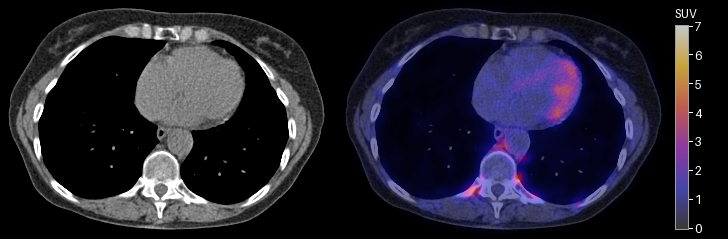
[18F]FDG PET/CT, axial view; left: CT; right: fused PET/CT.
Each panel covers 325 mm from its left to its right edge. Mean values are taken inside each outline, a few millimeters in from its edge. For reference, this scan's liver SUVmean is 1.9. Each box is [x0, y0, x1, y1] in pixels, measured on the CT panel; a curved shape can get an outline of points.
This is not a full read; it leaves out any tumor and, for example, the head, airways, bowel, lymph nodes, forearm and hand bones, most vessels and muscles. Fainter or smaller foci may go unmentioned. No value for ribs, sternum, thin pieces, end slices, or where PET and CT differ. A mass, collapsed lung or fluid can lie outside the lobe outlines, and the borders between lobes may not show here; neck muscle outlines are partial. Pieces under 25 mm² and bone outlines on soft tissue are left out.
The slice passes through the chest.
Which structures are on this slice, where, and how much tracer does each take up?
Left lower lobe, [181, 87, 288, 203], SUVmean 0.4 outside the focus, well below the liver. Right lower lobe, [40, 90, 157, 197], SUVmean 0.3, well below the liver. Right middle lobe, [50, 37, 163, 105], SUVmean 0.3, well below the liver. Left upper lobe at outline 215,41 233,44 250,55 263,70 270,88 261,89 243,100 246,72 237,58. Myocardium, outline 220,58 230,58 240,64 245,75 245,93 230,117 222,122 204,123 203,118 220,114 234,99 238,88 235,70 230,65 221,65 182,94 180,87 201,67, SUVmean 2.1, similar to the liver. Left atrium, [163, 100, 202, 123], SUVmean 1.0, below the liver. The right atrium is at [134, 63, 177, 119], SUVmean 1.1, below the liver. Left ventricle, [183, 66, 237, 117], SUVmean 2.0, similar to the liver. The right ventricle is at [160, 46, 220, 88], SUVmean 1.1, below the liver. Aorta [167, 129, 193, 157]: SUVmean 1.2, below the liver. Left deep back muscles [164, 204, 216, 220]: SUVmean 0.6. Right deep back muscles, [111, 200, 156, 219], SUVmean 0.8. Sternum at [155, 29, 178, 38]. Vertebrae (parts of two levels) [143, 152, 180, 199] and [155, 203, 165, 216]: SUVmean 1.1. The right ribs are at [61, 47, 82, 65] and [46, 80, 56, 93] and [34, 104, 42, 122] and [34, 138, 40, 159] and [121, 178, 143, 196] and [52, 181, 77, 202]. The left ribs are at [258, 61, 273, 79] and [277, 89, 287, 105] and [289, 120, 294, 137] and [280, 149, 288, 169] and [177, 180, 203, 203] and [241, 186, 268, 206].
Focal uptake at the edge of the left lower lobe, at [177, 172, 186, 184]: peak SUV 4.2 in this picture. Focal uptake in the chest, right of the midline, next to a right rib and the spine, at [131, 187, 143, 197]: peak SUV 3.8 in this picture. A focus of increased uptake lies in the chest, near the midline, next to the spine and the right lower lobe, at [157, 142, 165, 150]; peak SUV 3.3 in this picture. At the edge of a vertebra, degenerative change or muscle can take up FDG; infection, inflammation or a tumor can look the same.